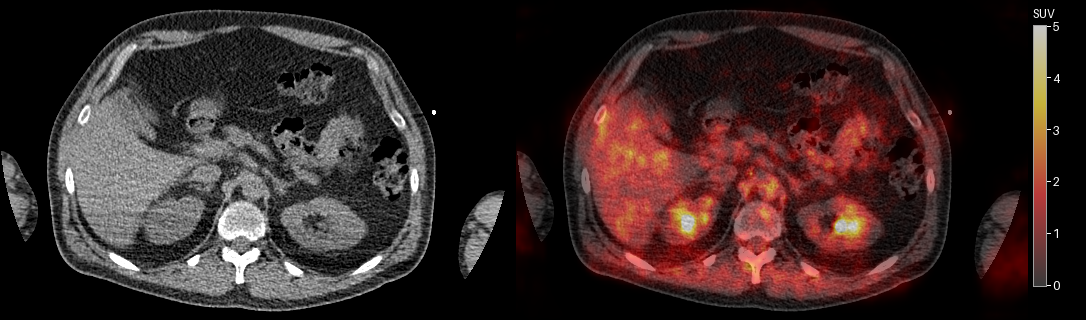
FDG PET/CT, axial view; left: CT; right: fused PET/CT.
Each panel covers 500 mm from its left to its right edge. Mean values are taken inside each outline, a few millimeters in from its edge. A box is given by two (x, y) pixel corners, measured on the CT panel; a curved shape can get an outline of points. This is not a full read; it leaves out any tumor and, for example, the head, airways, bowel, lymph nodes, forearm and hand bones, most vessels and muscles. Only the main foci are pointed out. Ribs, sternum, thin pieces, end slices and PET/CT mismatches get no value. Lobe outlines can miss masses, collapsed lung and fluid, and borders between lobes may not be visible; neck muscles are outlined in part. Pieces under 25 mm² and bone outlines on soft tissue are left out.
The slice passes through the abdomen.
| Structure | Location | Uptake |
|---|---|---|
| left adrenal | (272, 177)-(296, 194) | - |
| right adrenal | (189, 185)-(213, 191) | - |
| gallbladder | (115, 91)-(150, 134) | mean SUV 1.0 |
| left kidney | (281, 197)-(365, 250) | mean SUV 1.9 |
| right kidney | (143, 195)-(203, 244) | mean SUV 2.8 |
| liver | (74, 94)-(199, 247) | mean SUV 1.7 |
| pancreas | (223, 125)-(256, 145) and (291, 160)-(317, 184) | mean SUV 0.9 |
| stomach with its contents | (191, 100)-(220, 119) | mean SUV 0.3 |
| aorta | (241, 175)-(263, 199) | mean SUV 2.3 |
| IVC | (191, 165)-(220, 184) | mean SUV 1.1 |
| portal or splenic vein | (194, 140)-(228, 156) and (252, 141)-(270, 157) | mean SUV 1.2 |
| left paraspinal muscles | (246, 262)-(322, 296) | mean SUV 1.4 |
| right paraspinal muscles | (164, 258)-(233, 291) | mean SUV 1.3 |
| vertebrae (parts of two levels) | outline (221, 217) (223, 218) (222, 227) (231, 234) (235, 231) (243, 231) (251, 232) (254, 235) (263, 228) (263, 234) (256, 239) (251, 239) (243, 234) (238, 234) (228, 239) (218, 231) (218, 223) and (223, 248)-(227, 257) and (252, 248)-(259, 257) and (224, 251)-(254, 282) | mean SUV 1.9 |
| right ribs | (78, 105)-(90, 122) and (66, 168)-(73, 191) and (109, 252)-(137, 270) and (188, 255)-(197, 265) | - |
| left ribs | (391, 111)-(404, 125) and (411, 169)-(417, 190) and (354, 255)-(380, 273) and (286, 263)-(302, 274) | - |
On PET there is increased uptake at (319, 219)-(341, 232), in or next to the left kidney (peak above the display maximum of SUV 5). On PET there is increased uptake at (165, 214)-(178, 231), in or next to the right kidney (peak above the display maximum of SUV 5).